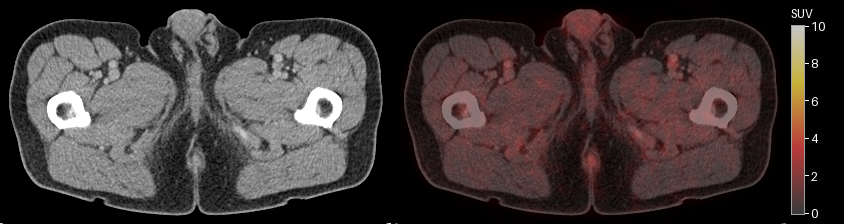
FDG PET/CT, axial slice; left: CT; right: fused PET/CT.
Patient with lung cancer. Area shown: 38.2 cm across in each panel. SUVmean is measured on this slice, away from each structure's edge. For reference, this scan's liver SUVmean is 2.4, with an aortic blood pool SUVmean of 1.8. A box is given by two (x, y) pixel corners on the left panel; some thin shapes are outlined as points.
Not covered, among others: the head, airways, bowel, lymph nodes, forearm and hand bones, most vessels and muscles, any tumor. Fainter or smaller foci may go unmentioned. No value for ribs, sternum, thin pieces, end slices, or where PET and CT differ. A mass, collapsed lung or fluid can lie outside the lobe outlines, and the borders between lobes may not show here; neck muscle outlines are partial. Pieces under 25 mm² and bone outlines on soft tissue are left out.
Level of the upper thighs, below the pelvic bones.
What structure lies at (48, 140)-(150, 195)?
Right gluteus maximus, SUVmean 0.7.
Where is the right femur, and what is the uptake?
At (47, 91)-(90, 128); SUVmean 0.9.
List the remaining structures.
Left femur: (294, 87)-(341, 127); SUVmean 0.9
Left gluteus maximus: (242, 139)-(343, 195); SUVmean 0.7